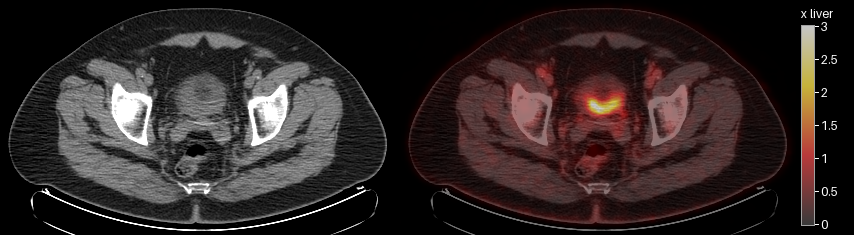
PET/CT with FDG, axial slice; CT on the left, PET fused with CT on the right.
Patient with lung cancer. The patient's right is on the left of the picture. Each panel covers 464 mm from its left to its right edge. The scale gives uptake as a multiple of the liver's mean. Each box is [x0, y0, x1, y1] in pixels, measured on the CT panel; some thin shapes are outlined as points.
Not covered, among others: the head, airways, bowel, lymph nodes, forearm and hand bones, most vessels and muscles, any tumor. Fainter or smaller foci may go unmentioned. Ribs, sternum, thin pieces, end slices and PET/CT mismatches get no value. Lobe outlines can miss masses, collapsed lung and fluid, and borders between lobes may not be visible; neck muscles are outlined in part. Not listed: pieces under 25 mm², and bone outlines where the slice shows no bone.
Pelvis.
[{"structure": "urinary bladder", "location": "[175, 78, 225, 117]", "uptake": "peak above 3 times the liver's mean, the top of the scale"}, {"structure": "left external iliac or femoral artery", "location": "[253, 70, 261, 79]"}, {"structure": "right external iliac or femoral artery", "location": "[136, 68, 144, 77]"}, {"structure": "left external iliac or femoral vein", "location": "[244, 77, 254, 88]"}, {"structure": "right external iliac or femoral vein", "location": "[143, 75, 152, 85]"}, {"structure": "left gluteus maximus", "location": "outline 329,141 332,144 329,161 310,175 244,199 221,200 215,195 216,189 226,182 256,169 286,161 310,146", "uptake": "mean uptake 0.2 times the liver's"}, {"structure": "right gluteus maximus", "location": "[61, 137, 175, 202]", "uptake": "mean uptake 0.3 times the liver's"}, {"structure": "left gluteus medius", "location": "[284, 87, 338, 149]", "uptake": "mean uptake 0.2 times the liver's"}, {"structure": "right gluteus medius", "location": "[57, 90, 93, 140]", "uptake": "mean uptake 0.2 times the liver's"}, {"structure": "left gluteus minimus", "location": "[276, 86, 308, 142]", "uptake": "mean uptake 0.2 times the liver's"}, {"structure": "right gluteus minimus", "location": "[87, 90, 121, 137]", "uptake": "mean uptake 0.3 times the liver's"}, {"structure": "left iliopsoas", "location": "[253, 64, 297, 94]", "uptake": "mean uptake 0.2 times the liver's"}, {"structure": "right iliopsoas", "location": "[100, 65, 143, 93]", "uptake": "mean uptake 0.3 times the liver's"}, {"structure": "left ilium and acetabulum", "location": "[249, 85, 287, 145]", "uptake": "mean uptake 0.3 times the liver's"}, {"structure": "right ilium and acetabulum", "location": "[111, 84, 150, 144]", "uptake": "mean uptake 0.4 times the liver's"}, {"structure": "sacrum", "location": "[179, 183, 209, 193]"}]
Increased uptake in or close to the urinary bladder lies at [189, 100, 216, 112]; peak above 3 times the liver's mean, the top of the scale.